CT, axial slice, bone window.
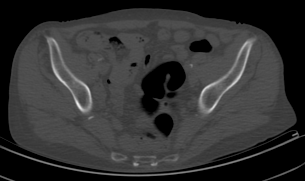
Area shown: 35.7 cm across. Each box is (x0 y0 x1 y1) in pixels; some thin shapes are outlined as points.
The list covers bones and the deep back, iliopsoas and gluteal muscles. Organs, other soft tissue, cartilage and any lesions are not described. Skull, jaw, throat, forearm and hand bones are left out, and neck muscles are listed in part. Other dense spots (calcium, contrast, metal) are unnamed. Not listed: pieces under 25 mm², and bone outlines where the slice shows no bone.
The slice passes through the pelvis.
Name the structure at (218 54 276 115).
Left gluteus medius.
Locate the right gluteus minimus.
Outline 39,43 45,48 49,66 68,91 69,99 43,74 38,63.
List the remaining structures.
Left gluteus minimus: outline 254,46 260,46 263,53 252,77 239,90 224,98 224,94 243,74
Right gluteus medius: (19 47 75 117)
Left iliopsoas: (193 36 245 82)
Right gluteus maximus: outline 29,107 88,134 105,149 107,157 98,157 78,147 42,137 28,121 26,111
Sacrum: (133 155 177 165) and (111 153 126 160)
Right iliopsoas: (57 37 97 82)
Left ilium: outline 249,38 254,38 254,41 241,76 220,97 215,107 208,114 202,115 198,104 201,91 231,68
Left gluteus maximus: outline 249,111 261,113 265,122 227,135 196,155 186,155 192,143 215,124
Right ilium: outline 46,37 56,42 64,63 89,89 91,108 88,114 78,108 68,88 56,77 51,66